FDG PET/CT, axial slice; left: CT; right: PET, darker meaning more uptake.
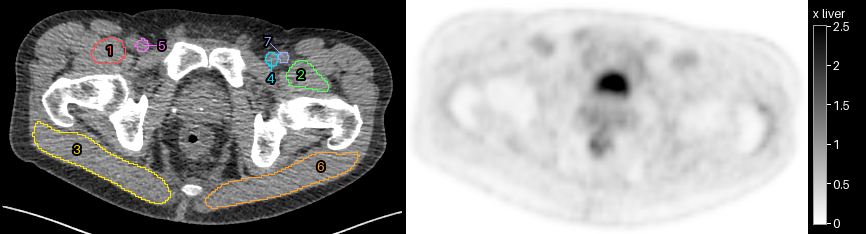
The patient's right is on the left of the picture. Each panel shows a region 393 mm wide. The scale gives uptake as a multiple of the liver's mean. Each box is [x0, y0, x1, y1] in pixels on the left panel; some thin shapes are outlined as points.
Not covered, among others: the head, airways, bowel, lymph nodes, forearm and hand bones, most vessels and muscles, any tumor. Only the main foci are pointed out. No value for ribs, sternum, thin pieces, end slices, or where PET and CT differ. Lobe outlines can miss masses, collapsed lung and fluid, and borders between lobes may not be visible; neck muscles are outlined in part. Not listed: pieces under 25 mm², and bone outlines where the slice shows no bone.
Pelvis.
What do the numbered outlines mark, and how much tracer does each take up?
1: right iliopsoas, mean uptake 0.3 times the liver's
2: left iliopsoas, mean uptake 0.3 times the liver's
3: right gluteus maximus, mean uptake 0.3 times the liver's
4: left femoral vein
5: right femoral vein
6: left gluteus maximus, mean uptake 0.3 times the liver's
7: left femoral artery
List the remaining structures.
Right femoral artery: [126, 35, 136, 46]
Left ischium: [251, 112, 285, 166]; mean uptake 0.5 times the liver's
Left pubic bone: [209, 47, 245, 86]; mean uptake 0.8 times the liver's
Right ischium: [109, 94, 147, 151]; mean uptake 0.3 times the liver's
Right pubic bone: [165, 41, 205, 79]; mean uptake 0.7 times the liver's
Coccyx or lowest sacrum: [183, 184, 200, 194]
Left femur: [277, 96, 362, 149]; mean uptake 0.2 times the liver's
Right femur: [42, 73, 128, 126]; mean uptake 0.2 times the liver's
Further areas of uptake in the abdomen or pelvis: [193, 74, 220, 91]; peak above 2.5 times the liver's mean, the top of the scale.